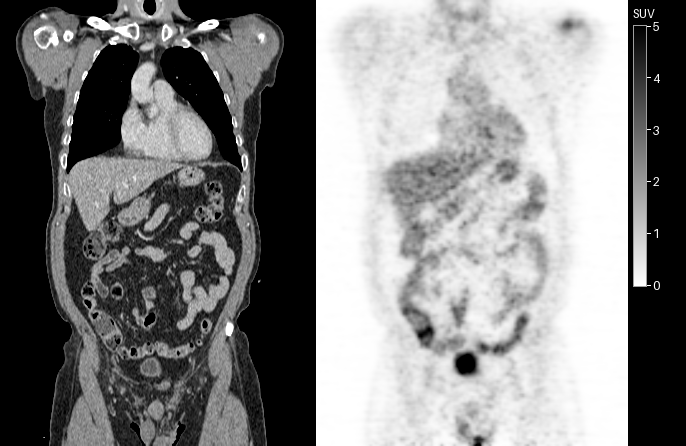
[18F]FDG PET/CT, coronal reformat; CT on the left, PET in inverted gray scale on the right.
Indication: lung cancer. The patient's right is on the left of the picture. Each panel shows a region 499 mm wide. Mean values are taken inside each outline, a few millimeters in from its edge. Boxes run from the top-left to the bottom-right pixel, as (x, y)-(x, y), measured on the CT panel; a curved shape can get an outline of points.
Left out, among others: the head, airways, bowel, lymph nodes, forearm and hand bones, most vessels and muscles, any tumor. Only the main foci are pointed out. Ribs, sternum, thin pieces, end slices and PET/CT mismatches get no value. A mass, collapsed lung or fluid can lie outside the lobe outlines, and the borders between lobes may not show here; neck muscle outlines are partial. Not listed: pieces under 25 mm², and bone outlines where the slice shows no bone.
The plane lies in the front part of the trunk.
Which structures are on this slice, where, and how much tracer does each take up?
Bladder, (140, 358)-(159, 376), peak above the display maximum of SUV 5. The liver is at (68, 157)-(184, 229), mean SUV 2.2. Middle lobe of the right lung (68, 99)-(126, 168): mean SUV 0.4, well below the liver. Upper lobe of the left lung, outline (177, 47) (198, 52) (217, 82) (231, 120) (231, 134) (234, 137) (240, 168) (222, 155) (218, 141) (204, 118) (197, 113) (190, 101) (180, 95) (166, 80) (160, 61) (161, 56) (169, 49) (176, 49), mean SUV 0.4, well below the liver. Upper lobe of the right lung, (79, 45)-(138, 100), mean SUV 0.4, well below the liver. Stomach with its contents, (118, 197)-(150, 224) and (177, 165)-(203, 186), mean SUV 2.0, similar to the liver. Left lobe of the thyroid at (146, 2)-(162, 20). Right lobe of the thyroid: (136, 6)-(145, 20). The heart muscle is at (168, 105)-(213, 160), mean SUV 1.8, below the liver. The right atrium is at (120, 101)-(143, 149), mean SUV 1.2, below the liver. Left ventricle, (181, 118)-(208, 155), mean SUV 1.5, below the liver. The right ventricle is at (139, 99)-(182, 160), mean SUV 1.6, below the liver. Aorta (131, 64)-(154, 102) and (151, 109)-(154, 113): mean SUV 1.5, below the liver. Pulmonary artery, (152, 81)-(173, 98), mean SUV 1.6, below the liver. Left iliopsoas muscle, (209, 334)-(221, 372), mean SUV 0.7. Right iliopsoas muscle at (91, 356)-(95, 364). Left iliac bone at (226, 324)-(231, 334). Left clavicle, (199, 19)-(217, 29) and (161, 24)-(171, 40), mean SUV 0.7. The right clavicle is at (115, 22)-(138, 40) and (88, 17)-(108, 29), mean SUV 1.0. Left humerus at (258, 34)-(263, 42). Right humerus (34, 24)-(57, 48): mean SUV 0.6. The right scapula is at (63, 30)-(72, 40). Right ribs: (110, 37)-(116, 44) and (94, 51)-(99, 59) and (82, 71)-(86, 80) and (74, 92)-(79, 104) and (68, 116)-(72, 125) and (63, 135)-(69, 143) and (61, 154)-(67, 168) and (63, 184)-(69, 194). Left ribs: (185, 39)-(189, 48) and (200, 52)-(206, 61) and (214, 71)-(218, 80) and (224, 96)-(229, 104) and (232, 118)-(235, 126) and (235, 137)-(241, 145) and (241, 154)-(246, 170) and (238, 186)-(243, 198).
Focal uptake in the region below the hip bones, near the midline, at (158, 439)-(165, 445): peak above the display maximum of SUV 5. A focus of increased uptake lies at the level of the lower neck or upper chest, 16 cm left of the midline, at (247, 22)-(255, 27); SUV up to 3.4 here.
There is also increased uptake at (102, 326)-(115, 338) (peak above the display maximum of SUV 5), outside the named organs.